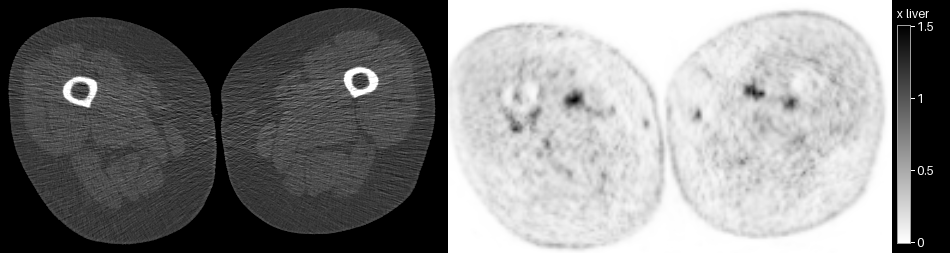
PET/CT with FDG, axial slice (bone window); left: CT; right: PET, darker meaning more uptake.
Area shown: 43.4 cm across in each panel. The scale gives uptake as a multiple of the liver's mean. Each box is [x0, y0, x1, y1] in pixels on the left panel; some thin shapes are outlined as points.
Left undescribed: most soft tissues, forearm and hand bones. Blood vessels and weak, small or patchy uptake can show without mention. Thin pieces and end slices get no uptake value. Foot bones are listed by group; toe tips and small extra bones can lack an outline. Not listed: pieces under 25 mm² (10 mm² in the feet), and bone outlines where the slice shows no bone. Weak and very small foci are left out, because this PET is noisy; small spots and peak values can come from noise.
Thighs.
Left femur, [342, 66, 379, 97], mean uptake 0.2 times the liver's. Right femur, [61, 76, 98, 108], mean uptake 0.2 times the liver's.
There is a focus of increased uptake in the right thigh (peak above 1.5 times the liver's mean, the top of the scale), at [117, 92, 133, 106]. Blood vessels and other physiologic uptake can look like this, as can disease.